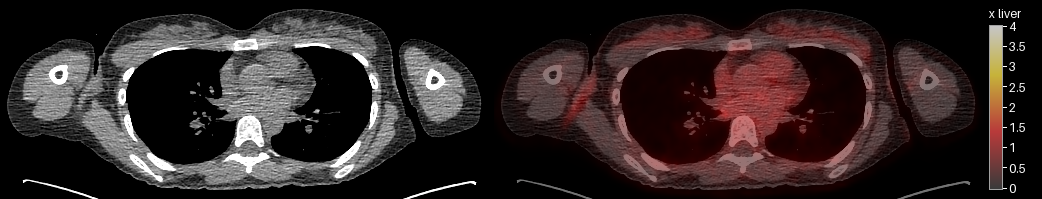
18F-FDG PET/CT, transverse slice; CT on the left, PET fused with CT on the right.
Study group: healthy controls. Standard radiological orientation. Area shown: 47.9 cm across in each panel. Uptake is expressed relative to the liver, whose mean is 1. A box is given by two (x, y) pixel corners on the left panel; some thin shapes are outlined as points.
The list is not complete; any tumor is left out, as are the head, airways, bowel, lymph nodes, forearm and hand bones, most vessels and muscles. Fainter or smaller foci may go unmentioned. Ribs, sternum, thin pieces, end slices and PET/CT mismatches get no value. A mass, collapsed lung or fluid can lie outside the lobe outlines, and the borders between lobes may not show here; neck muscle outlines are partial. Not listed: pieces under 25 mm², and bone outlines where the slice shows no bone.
The slice passes through the chest.
| Structure | Location | Uptake |
|---|---|---|
| left lower lobe | (272, 88)-(371, 161) | mean uptake 0.3 times the liver's |
| right lower lobe | (129, 105)-(235, 164) and (206, 111)-(223, 117) | mean uptake 0.3 times the liver's |
| right middle lobe | (126, 50)-(220, 112) | mean uptake 0.2 times the liver's |
| left upper lobe | (293, 47)-(371, 110) | mean uptake 0.2 times the liver's |
| right upper lobe | (187, 50)-(231, 67) | - |
| left atrium | (234, 89)-(293, 111) | mean uptake 0.9 times the liver's |
| right atrium | (220, 63)-(233, 85) | - |
| right ventricle | (262, 52)-(296, 73) | mean uptake 0.8 times the liver's |
| aorta | (238, 64)-(271, 93) and (263, 116)-(283, 135) | mean uptake 0.8 times the liver's |
| left deep back muscles | (254, 162)-(291, 178) | mean uptake 0.4 times the liver's |
| right deep back muscles | (209, 162)-(244, 178) | mean uptake 0.4 times the liver's |
| left humerus | (425, 69)-(444, 89) | mean uptake 0.2 times the liver's |
| right humerus | (49, 65)-(67, 84) | mean uptake 0.2 times the liver's |
| left scapula | (336, 165)-(352, 177) | - |
| right scapula | (130, 154)-(161, 180) | - |
| sternum | (233, 39)-(258, 50) | - |
| vertebrae (parts of two levels) | (235, 116)-(262, 145) and (225, 154)-(268, 165) and (246, 166)-(250, 172) | mean uptake 0.9 times the liver's |
| right ribs | (154, 48)-(184, 55) and (123, 68)-(133, 81) and (118, 89)-(125, 104) and (125, 116)-(136, 141) and (148, 154)-(174, 170) | - |
| left ribs | (300, 43)-(328, 47) and (354, 54)-(367, 65) and (369, 76)-(378, 88) and (369, 103)-(376, 128) and (331, 142)-(359, 165) | - |